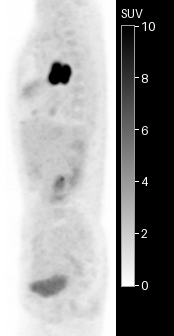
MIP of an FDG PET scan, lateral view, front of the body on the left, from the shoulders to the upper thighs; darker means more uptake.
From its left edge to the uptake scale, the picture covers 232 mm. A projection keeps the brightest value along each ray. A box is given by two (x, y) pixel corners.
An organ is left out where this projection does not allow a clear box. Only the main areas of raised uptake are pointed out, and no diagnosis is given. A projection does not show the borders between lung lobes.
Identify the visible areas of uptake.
Liver (18, 114)-(89, 188): projected value about SUV 2.1. The urinary bladder is at (27, 271)-(70, 299), peak SUV 5.9 in this picture. The kidney region is at (42, 134)-(90, 209), peak SUV 6.3 in this picture.
An area of increased uptake lies at the level of the chest, covering (43, 59)-(71, 87); peak above SUV 10, the top of the scale. Focal uptake at the level of the chest, at (21, 81)-(40, 98): peak SUV 3.6 in this picture.